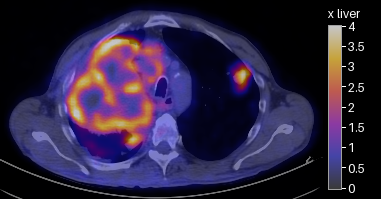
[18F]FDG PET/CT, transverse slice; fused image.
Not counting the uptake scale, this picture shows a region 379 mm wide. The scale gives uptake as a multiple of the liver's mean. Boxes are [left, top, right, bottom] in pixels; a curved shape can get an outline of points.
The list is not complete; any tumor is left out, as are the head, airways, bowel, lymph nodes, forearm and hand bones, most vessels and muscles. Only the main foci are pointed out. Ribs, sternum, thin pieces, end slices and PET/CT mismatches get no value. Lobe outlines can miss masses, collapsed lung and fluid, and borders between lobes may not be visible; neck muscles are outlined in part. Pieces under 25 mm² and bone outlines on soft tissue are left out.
The slice passes through the chest.
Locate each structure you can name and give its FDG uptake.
The left lower lobe is at [182, 138, 230, 159]. The left upper lobe is at [163, 28, 258, 150], mean uptake 0.2 times the liver's. Aorta: [171, 75, 189, 101]. Left deep back muscles [168, 158, 193, 175]: mean uptake 0.5 times the liver's. Right deep back muscles [131, 160, 159, 179]: mean uptake 0.6 times the liver's. Left scapula at outline 283,124 290,125 292,127 291,131 275,134 264,148 245,157 237,168 234,167 241,158 264,146 276,129. The right scapula is at outline 37,131 46,133 63,155 81,164 88,173 84,172 75,162 60,155 47,140 38,141 35,139 33,132. The sternum is at [145, 15, 178, 26]. The vertebrae (parts of two levels) are at [160, 114, 173, 122] and [152, 119, 177, 148] and [149, 151, 177, 171], mean uptake 0.9 times the liver's. Right ribs at [96, 28, 119, 46] and [63, 72, 74, 91] and [59, 105, 66, 117] and [63, 128, 74, 142] and [90, 160, 129, 169]. Left ribs: [206, 31, 228, 48] and [254, 76, 263, 87] and [259, 101, 264, 112] and [247, 125, 259, 143] and [179, 136, 181, 144].
Increased uptake in the chest, right of the midline covers [65, 34, 165, 147] (peak above 4 times the liver's mean, the top of the scale). There is a focus of increased uptake in the left lung field, in or next to the left upper lobe (peak uptake 3.9 times the liver's mean), at [232, 63, 251, 91].